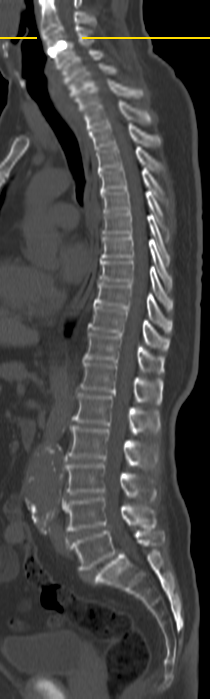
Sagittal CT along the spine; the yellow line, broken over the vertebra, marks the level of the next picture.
The slice is at C3.
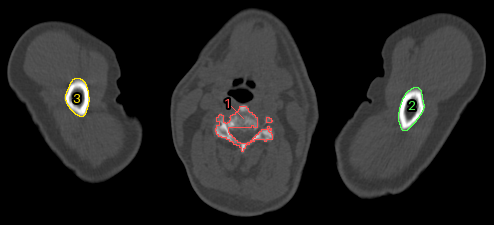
Axial CT, bone window.
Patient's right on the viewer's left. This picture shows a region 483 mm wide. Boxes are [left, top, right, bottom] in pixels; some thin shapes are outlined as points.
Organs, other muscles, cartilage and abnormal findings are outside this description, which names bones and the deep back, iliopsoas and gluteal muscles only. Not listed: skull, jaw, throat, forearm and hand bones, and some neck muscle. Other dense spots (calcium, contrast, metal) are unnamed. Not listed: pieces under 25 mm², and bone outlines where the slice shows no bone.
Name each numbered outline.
1: C3 vertebra
2: left humerus
3: right humerus